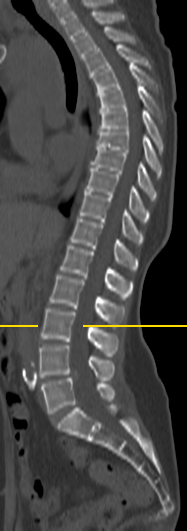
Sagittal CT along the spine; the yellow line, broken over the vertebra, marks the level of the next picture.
Level: L3.
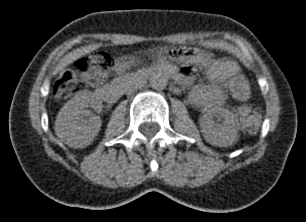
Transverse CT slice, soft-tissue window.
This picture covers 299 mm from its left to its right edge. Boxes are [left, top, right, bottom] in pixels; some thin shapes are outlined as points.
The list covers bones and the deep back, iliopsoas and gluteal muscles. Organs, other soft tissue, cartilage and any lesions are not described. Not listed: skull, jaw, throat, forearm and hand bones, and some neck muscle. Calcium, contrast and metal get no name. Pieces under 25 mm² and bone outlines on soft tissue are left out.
Structures:
- Part of L2: [151, 160, 156, 169]
- L3 vertebra: outline 141,93 162,96 167,102 168,125 175,133 193,141 183,138 168,142 158,136 151,144 149,142 161,130 160,123 151,119 137,125 137,132 145,139 137,136 130,149 123,142 106,144 129,129 131,105 135,96
- Left 10th rib: [260, 79, 267, 90]
- Left 11th rib: [263, 119, 268, 135]
- Left 12th rib: [231, 150, 242, 156]
- Right 11th rib: [41, 113, 46, 129]
- Left deep back muscles: [160, 145, 216, 184]
- Right deep back muscles: [83, 148, 145, 186]
- Left psoas: [171, 100, 196, 133]
- Right psoas: [108, 102, 125, 135]